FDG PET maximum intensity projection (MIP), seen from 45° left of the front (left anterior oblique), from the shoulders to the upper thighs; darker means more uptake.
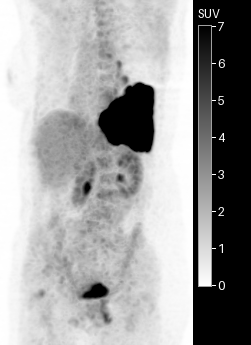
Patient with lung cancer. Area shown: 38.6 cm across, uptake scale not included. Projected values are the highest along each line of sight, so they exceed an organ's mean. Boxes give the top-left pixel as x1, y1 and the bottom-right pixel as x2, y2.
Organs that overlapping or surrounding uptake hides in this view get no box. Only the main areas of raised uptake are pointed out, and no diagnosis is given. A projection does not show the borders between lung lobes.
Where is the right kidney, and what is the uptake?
At x1=69 y1=157 x2=101 y2=210; peak above SUV 7, the top of the scale.
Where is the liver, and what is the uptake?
At x1=32 y1=108 x2=110 y2=192; projected value about SUV 2.6.
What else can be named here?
Left kidney: x1=112 y1=145 x2=147 y2=203; peak above SUV 7, the top of the scale
Heart: x1=64 y1=73 x2=121 y2=125; peak above SUV 7, the top of the scale
Urinary bladder: x1=65 y1=278 x2=111 y2=300; peak above SUV 7, the top of the scale
An area of increased uptake lies in the chest, left of the midline, covering x1=96 y1=83 x2=156 y2=153; peak above SUV 7, the top of the scale. There is a focus of increased uptake in the left lung field, in or next to the left lower lobe (peak SUV 4.6 in this picture), at x1=119 y1=76 x2=128 y2=84.
Further increased uptake at x1=102 y1=311 x2=110 y2=323 (peak SUV 5.3 in this picture) lies outside the named organs, though on this projection it may overlap them.